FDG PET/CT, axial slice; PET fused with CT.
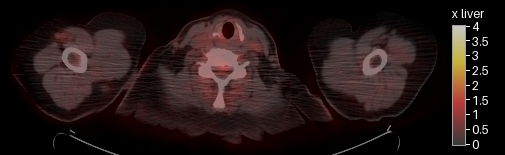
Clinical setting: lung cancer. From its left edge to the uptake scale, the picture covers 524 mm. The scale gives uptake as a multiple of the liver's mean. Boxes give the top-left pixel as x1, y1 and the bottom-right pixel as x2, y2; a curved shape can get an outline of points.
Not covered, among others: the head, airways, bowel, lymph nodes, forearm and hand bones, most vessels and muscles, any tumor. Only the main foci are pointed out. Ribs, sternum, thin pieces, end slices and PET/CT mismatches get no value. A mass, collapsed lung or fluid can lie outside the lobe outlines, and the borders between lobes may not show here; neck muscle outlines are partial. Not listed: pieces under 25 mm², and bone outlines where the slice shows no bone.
Level of the middle cervical spine.
On this slice:
Left deep back muscles (part): x1=227 y1=84 x2=247 y2=106; mean uptake 0.5 times the liver's
Right deep back muscles (part): x1=190 y1=80 x2=213 y2=102; mean uptake 0.5 times the liver's
Left humerus: x1=363 y1=50 x2=386 y2=75; mean uptake 0.3 times the liver's
Right humerus: x1=62 y1=47 x2=86 y2=72; mean uptake 0.3 times the liver's
Cervical vertebrae (parts of three levels): x1=216 y1=49 x2=228 y2=52 and outline 213,50 220,53 230,52 237,56 235,60 239,66 248,62 244,67 244,75 230,78 221,92 212,77 199,72 207,70 200,68 198,63 205,64 208,60 206,54 and x1=214 y1=92 x2=223 y2=106; mean uptake 0.6 times the liver's